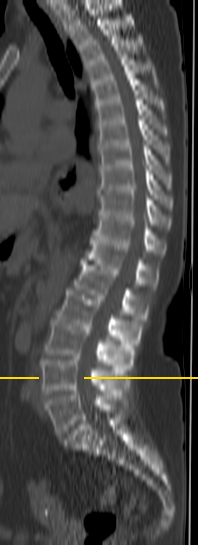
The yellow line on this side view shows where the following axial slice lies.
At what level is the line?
The line crosses the L4 vertebral body.
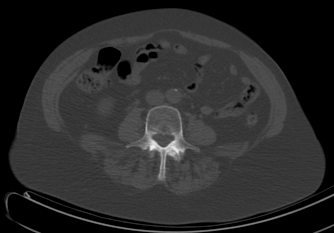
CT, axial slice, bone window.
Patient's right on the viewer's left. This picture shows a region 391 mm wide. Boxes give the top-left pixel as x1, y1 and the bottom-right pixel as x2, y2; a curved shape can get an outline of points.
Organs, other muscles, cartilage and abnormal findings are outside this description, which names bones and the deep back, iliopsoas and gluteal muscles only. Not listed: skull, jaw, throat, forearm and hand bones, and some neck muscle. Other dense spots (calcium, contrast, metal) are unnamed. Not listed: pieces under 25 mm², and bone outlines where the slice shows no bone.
Part of L3: x1=168 y1=151 x2=177 y2=159. L4 vertebra at outline 158,106 168,106 178,111 182,137 199,150 186,148 179,157 170,150 165,156 163,179 158,179 161,158 157,150 135,145 126,146 143,137 148,112. Left deep back muscles: x1=169 y1=157 x2=217 y2=193. Right deep back muscles: x1=104 y1=152 x2=157 y2=187. Left psoas at x1=188 y1=116 x2=213 y2=144. Right psoas: x1=118 y1=109 x2=141 y2=141.